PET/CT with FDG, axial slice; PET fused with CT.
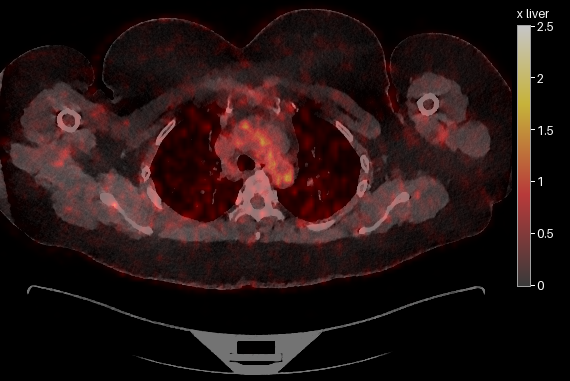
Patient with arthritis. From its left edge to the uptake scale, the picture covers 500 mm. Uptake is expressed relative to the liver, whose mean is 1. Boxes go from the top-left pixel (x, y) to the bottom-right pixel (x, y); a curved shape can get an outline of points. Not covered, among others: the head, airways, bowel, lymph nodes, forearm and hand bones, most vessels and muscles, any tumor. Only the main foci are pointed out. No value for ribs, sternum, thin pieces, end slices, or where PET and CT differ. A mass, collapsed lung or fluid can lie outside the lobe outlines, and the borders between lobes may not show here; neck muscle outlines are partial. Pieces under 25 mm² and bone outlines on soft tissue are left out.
Thoracic level.
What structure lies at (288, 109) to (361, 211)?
Left upper lobe, mean uptake 0.3 times the liver's.
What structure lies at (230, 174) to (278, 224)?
Vertebra.
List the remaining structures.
Right ribs: (155, 121) to (174, 145) and (143, 167) to (150, 180) and (147, 189) to (160, 209) and (236, 192) to (242, 204)
Sternum: (227, 91) to (279, 111)
Left ribs: (337, 123) to (351, 142) and (360, 157) to (368, 172) and (357, 181) to (365, 197) and (273, 193) to (277, 205) and (308, 225) to (316, 229)
Left lower lobe: (278, 191) to (335, 222); mean uptake 0.4 times the liver's
Right upper lobe: (150, 108) to (241, 221); mean uptake 0.3 times the liver's
Left humerus: (419, 93) to (440, 115); mean uptake 0.3 times the liver's
Right deep back muscles: (224, 217) to (254, 236); mean uptake 0.2 times the liver's
Left scapula: outline (402, 192) (406, 192) (409, 199) (391, 208) (377, 228) (362, 233) (362, 228) (374, 226) (384, 216) (394, 198)
Aorta: (233, 120) to (264, 151) and (269, 157) to (295, 188); mean uptake 0.9 times the liver's
Right scapula: outline (104, 192) (114, 198) (130, 220) (136, 225) (148, 226) (151, 233) (136, 230) (119, 211) (101, 202) (100, 197)
Pulmonary artery: (269, 130) to (285, 149)
Right lower lobe: (201, 198) to (235, 221)
Right humerus: (57, 108) to (79, 131); mean uptake 0.3 times the liver's
Left deep back muscles: (261, 218) to (291, 237); mean uptake 0.2 times the liver's